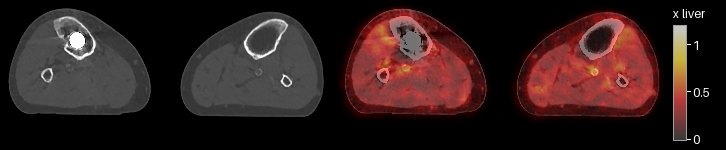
PET/CT with FDG, axial view (bone window); left: CT; right: fused PET/CT.
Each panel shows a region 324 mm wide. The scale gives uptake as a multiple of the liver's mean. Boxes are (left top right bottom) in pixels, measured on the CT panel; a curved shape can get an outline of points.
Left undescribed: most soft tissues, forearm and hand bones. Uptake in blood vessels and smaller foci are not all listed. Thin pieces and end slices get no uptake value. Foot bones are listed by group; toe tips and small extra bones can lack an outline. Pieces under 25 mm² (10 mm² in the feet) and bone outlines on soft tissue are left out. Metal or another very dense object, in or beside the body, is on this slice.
The slice passes through the lower legs.
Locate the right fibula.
At (41 68 52 82).
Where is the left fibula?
At (281 74 292 87).
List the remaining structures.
Left tibia: (244 19 287 59); about 0.1 x liver
Right tibia: (53 16 95 59); about 0.1 x liver